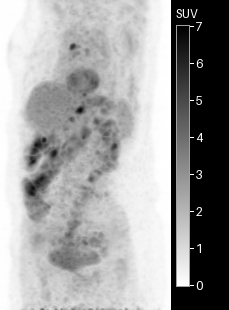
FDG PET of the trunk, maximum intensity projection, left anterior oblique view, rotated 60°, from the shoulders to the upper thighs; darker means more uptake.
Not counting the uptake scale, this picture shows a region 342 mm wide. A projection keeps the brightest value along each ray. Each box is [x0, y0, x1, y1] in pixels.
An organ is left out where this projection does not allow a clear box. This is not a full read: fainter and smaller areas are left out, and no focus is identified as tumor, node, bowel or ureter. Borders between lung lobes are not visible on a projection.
[{"structure": "heart", "location": "[47, 59, 103, 102]", "uptake": "peak SUV 4.9 in this picture"}, {"structure": "liver", "location": "[22, 79, 103, 142]", "uptake": "projected value about SUV 2.9"}, {"structure": "spleen", "location": "[111, 96, 136, 142]", "uptake": "projected value about SUV 2.2"}, {"structure": "left kidney", "location": "[90, 113, 123, 171]", "uptake": "peak SUV 4.4 in this picture"}, {"structure": "right kidney", "location": "[49, 119, 97, 174]", "uptake": "peak SUV 5.4 in this picture"}, {"structure": "urinary bladder", "location": "[45, 243, 94, 271]", "uptake": "peak SUV 4.3 in this picture"}]
There is a focus of increased uptake in the lower chest or upper abdomen, left of the midline (peak SUV 6.9 in this picture), at [74, 105, 85, 114]. Focal uptake in the right lung field, in or next to the right upper lobe, at [69, 42, 78, 50]: peak SUV 5.6 in this picture.
Further areas of uptake project over the abdomen or pelvis at [24, 168, 53, 198], [27, 153, 40, 166], [34, 137, 49, 150], [109, 142, 118, 151], [93, 117, 100, 124] and [102, 131, 109, 135]; highest among them: peak SUV 6.7 in this picture.